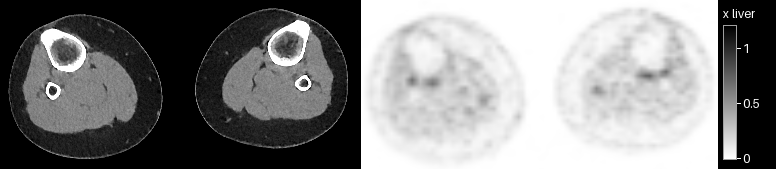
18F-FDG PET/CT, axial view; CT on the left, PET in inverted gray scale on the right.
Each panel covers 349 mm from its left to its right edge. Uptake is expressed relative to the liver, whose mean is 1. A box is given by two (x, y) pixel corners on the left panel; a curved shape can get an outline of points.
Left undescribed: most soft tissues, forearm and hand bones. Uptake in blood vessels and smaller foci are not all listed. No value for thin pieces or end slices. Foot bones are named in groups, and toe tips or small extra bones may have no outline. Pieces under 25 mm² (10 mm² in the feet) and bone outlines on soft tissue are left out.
Lower legs.
Left fibula at (296, 74)-(311, 90). Right fibula at (46, 81)-(60, 99). Left tibia, (269, 20)-(309, 65), mean uptake 0.1 times the liver's. Right tibia, (41, 28)-(86, 71), mean uptake 0.1 times the liver's.